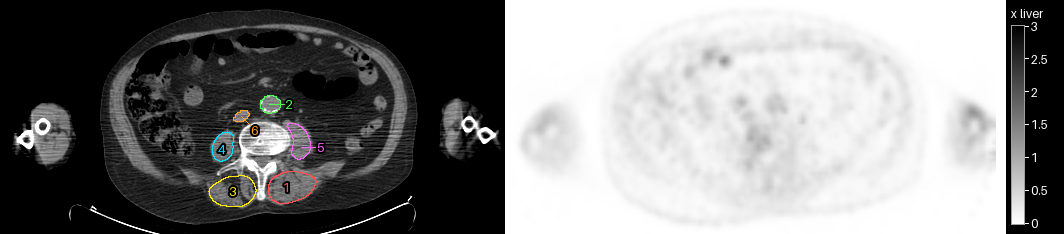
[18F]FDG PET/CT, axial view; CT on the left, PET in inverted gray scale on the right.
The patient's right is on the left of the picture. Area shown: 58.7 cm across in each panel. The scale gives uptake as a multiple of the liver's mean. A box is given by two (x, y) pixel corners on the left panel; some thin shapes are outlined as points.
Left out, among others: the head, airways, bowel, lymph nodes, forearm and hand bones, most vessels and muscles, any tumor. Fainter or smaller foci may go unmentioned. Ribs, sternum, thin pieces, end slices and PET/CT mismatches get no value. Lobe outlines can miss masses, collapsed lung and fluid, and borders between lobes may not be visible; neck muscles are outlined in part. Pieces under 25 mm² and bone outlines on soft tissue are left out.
Abdomen.
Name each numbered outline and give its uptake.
1: left deep back muscles, mean uptake 0.3 times the liver's
2: aorta, mean uptake 0.6 times the liver's
3: right deep back muscles, mean uptake 0.3 times the liver's
4: right psoas, mean uptake 0.3 times the liver's
5: left psoas, mean uptake 0.3 times the liver's
6: inferior vena cava
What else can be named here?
Vertebra: outline (257, 122) (274, 124) (288, 136) (287, 145) (275, 154) (247, 152) (245, 155) (246, 159) (253, 161) (261, 169) (269, 163) (275, 165) (275, 170) (266, 176) (262, 199) (257, 197) (257, 175) (246, 165) (241, 170) (231, 168) (217, 174) (221, 168) (240, 157) (240, 134) (245, 127); mean uptake 0.7 times the liver's